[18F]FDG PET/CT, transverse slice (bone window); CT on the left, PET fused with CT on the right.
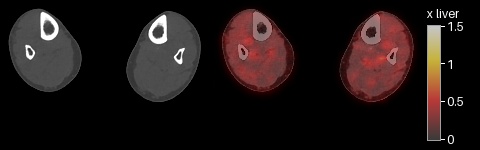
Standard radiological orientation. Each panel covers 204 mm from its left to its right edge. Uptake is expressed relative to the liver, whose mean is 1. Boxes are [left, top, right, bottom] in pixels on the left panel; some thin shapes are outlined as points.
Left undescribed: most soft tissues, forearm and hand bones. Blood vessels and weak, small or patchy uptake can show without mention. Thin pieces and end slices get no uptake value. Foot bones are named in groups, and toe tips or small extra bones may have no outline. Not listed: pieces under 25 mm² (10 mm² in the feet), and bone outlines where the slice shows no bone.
The slice passes through the lower legs.
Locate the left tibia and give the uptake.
At [148, 14, 167, 45]; mean uptake 0.1 times the liver's.
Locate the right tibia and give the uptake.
At [39, 11, 58, 40]; mean uptake 0.1 times the liver's.
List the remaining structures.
Right fibula: [24, 43, 34, 59]
Left fibula: [174, 48, 184, 63]